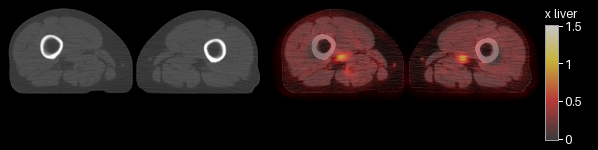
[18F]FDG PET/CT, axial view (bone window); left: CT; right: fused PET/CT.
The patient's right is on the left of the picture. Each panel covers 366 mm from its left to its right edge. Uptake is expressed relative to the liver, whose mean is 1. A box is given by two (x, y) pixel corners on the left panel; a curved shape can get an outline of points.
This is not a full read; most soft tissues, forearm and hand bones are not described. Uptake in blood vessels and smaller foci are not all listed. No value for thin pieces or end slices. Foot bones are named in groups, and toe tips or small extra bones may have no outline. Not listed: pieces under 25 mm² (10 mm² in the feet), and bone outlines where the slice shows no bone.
Thighs.
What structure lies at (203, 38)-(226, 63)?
Left femur, mean uptake 0.1 times the liver's.
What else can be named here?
Right femur: (40, 34)-(63, 59); mean uptake 0.1 times the liver's